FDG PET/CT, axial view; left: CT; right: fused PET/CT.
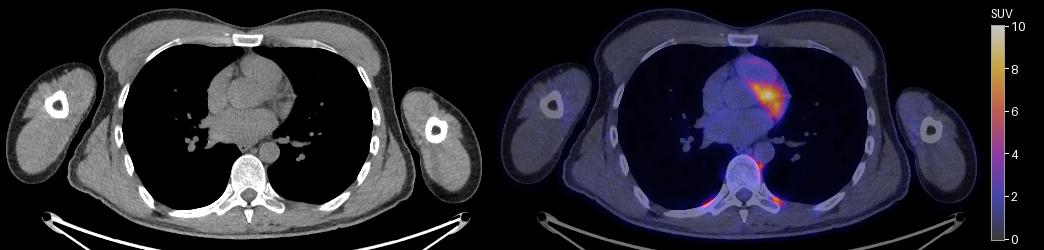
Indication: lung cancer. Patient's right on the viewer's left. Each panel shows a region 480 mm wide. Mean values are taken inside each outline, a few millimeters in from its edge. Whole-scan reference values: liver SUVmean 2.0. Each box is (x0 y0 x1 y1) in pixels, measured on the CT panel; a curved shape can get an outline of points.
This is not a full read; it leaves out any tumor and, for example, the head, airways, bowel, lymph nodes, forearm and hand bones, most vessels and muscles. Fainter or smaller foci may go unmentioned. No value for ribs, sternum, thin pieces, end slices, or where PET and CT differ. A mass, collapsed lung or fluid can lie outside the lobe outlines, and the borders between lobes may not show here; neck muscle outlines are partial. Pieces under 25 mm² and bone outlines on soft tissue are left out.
Chest.
Outlined structures:
- Left lower lobe: (268 118 371 203); SUVmean about 0.4, well below the liver
- Right lower lobe: (126 129 240 209); SUVmean about 0.4 outside the focus, well below the liver
- Right middle lobe: (123 82 207 138); SUVmean about 0.4, well below the liver
- Left upper lobe: (255 47 371 128); SUVmean about 0.3, well below the liver
- Right upper lobe: (124 45 242 117); SUVmean about 0.3, well below the liver
- Left atrium: (214 110 273 143); SUVmean about 1.4, below the liver
- Right atrium: (206 71 226 108); SUVmean about 1.3, below the liver
- Right ventricle: (242 56 281 89); SUVmean about 2.5, above the liver
- Aorta: (229 81 257 108) and (258 142 279 163); SUVmean about 1.4, below the liver
- Left deep back muscles: (253 209 300 227); SUVmean about 0.8
- Right deep back muscles: (211 209 244 228); SUVmean about 0.7
- Left humerus: (425 117 446 142); SUVmean about 0.3
- Right humerus: (45 90 68 117); SUVmean about 0.3
- Sternum: (233 35 261 46)
- Vertebrae (parts of two levels): (217 156 283 213) and (245 210 252 220); SUVmean about 1.7
- Right ribs: (145 43 173 62) and (118 87 127 108) and (115 128 122 147) and (125 156 133 176) and outline 228,185 232,190 230,195 214,211 193,216 173,214 212,204 224,193 and (140 188 154 208)
- Left ribs: (324 45 336 52) and (359 69 370 88) and (372 110 379 125) and (370 138 378 154) and (357 164 368 184) and (265 184 278 200) and (318 194 347 209)
There is a focus of increased uptake in the chest, left of the midline, next to the left lower lobe and the spine (peak SUV 7.5 in this picture), at (275 195 290 207). Focal uptake in the chest, left of the midline, next to the spine and the left lower lobe, at (260 161 269 180): peak SUV 6.6 in this picture. There is a focus of increased uptake at the edge of the right lower lobe (peak SUV 6.1 in this picture), at (205 195 219 207). At the edge of a vertebra, degenerative change or muscle can take up FDG; infection, inflammation or a tumor can look the same.